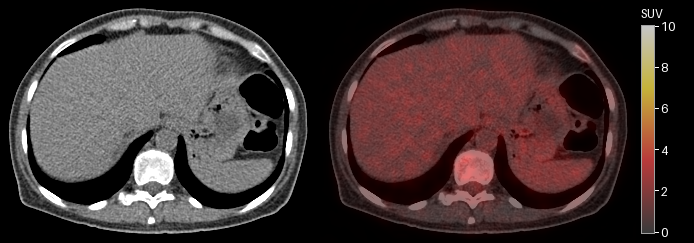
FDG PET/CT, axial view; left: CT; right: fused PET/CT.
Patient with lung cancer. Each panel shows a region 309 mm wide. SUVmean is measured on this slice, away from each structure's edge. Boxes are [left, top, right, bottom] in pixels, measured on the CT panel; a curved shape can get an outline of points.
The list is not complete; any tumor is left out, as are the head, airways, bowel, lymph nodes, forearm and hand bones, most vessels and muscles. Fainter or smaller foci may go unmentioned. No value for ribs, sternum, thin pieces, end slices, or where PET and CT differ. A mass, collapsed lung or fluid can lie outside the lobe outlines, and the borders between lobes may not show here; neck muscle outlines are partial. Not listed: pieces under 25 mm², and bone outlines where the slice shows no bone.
Level of the lung bases and upper abdomen.
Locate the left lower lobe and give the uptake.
Outline 179,138 183,141 190,174 214,193 238,195 255,189 276,171 282,158 283,165 274,182 249,202 227,208 205,205 179,180 174,166; SUVmean 0.6.
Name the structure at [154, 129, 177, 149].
Aorta, SUVmean 1.4.
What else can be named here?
Right middle lobe: [62, 35, 103, 52]
Spleen: [190, 158, 272, 192]; SUVmean 2.0
Inferior vena cava: [131, 116, 140, 126]
Left deep back muscles: [158, 203, 209, 222]; SUVmean 0.6
Left ribs: [253, 46, 269, 60] and [285, 89, 294, 108] and [285, 132, 290, 152] and [242, 186, 274, 211] and [188, 197, 201, 206]
Right ribs: [53, 40, 73, 55] and [28, 81, 36, 99] and [22, 129, 26, 151] and [39, 186, 63, 205] and [118, 193, 124, 199] and [88, 201, 107, 209]
Stomach: [184, 87, 249, 162]; SUVmean 1.6
Vertebra: [134, 150, 172, 183] and [122, 192, 172, 208]; SUVmean 2.6
Right deep back muscles: [104, 203, 147, 222]; SUVmean 0.7
Right lower lobe: outline 147,133 150,133 149,137 133,156 123,185 97,202 73,202 57,196 36,179 28,159 29,144 33,163 48,180 68,186 89,183 107,175 121,162 131,144; SUVmean 0.5
Liver: [30, 33, 212, 182]